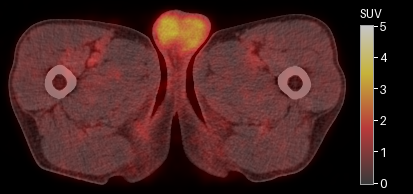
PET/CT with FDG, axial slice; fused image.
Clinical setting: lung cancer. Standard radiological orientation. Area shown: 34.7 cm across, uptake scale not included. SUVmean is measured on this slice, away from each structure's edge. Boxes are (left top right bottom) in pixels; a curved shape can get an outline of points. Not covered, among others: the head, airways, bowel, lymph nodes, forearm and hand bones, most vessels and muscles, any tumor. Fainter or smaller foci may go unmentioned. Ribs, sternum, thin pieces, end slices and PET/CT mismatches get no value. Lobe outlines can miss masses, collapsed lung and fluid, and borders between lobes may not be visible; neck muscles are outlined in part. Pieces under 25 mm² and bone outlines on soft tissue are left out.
Upper thighs.
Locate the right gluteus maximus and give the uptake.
At (41 116 127 170); SUVmean 0.6.
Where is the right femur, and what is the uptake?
At (45 65 75 98); SUVmean 0.8.
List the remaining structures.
Left femur: (278 66 310 98); SUVmean 0.7
Left gluteus maximus: (232 111 308 165); SUVmean 0.7